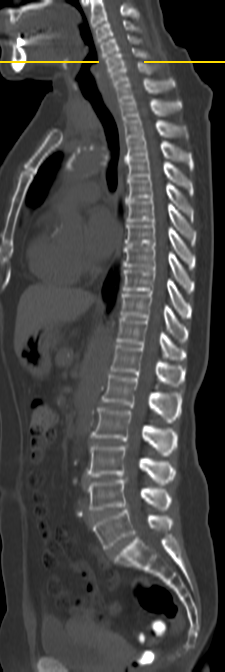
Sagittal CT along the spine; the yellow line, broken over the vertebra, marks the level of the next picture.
The slice is at C5.
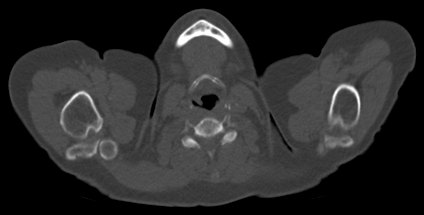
CT, axial slice, bone window.
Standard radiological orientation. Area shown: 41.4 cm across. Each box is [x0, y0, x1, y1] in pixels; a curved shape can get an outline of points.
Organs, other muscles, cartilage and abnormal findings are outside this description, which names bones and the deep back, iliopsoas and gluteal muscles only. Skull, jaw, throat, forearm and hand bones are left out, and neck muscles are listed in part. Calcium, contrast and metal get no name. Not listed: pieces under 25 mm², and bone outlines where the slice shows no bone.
Labeled structures:
- C5: [182, 114, 235, 137] and [222, 130, 237, 144]
- Part of C6: [182, 136, 198, 146]
- Right clavicle: [99, 140, 117, 158]
- Left humerus: [327, 82, 360, 133]
- Right humerus: [60, 89, 102, 140]
- Left scapula: [325, 133, 353, 147]
- Right scapula: [66, 133, 100, 159]
- Left paraspinal muscles (part): [219, 148, 240, 170]
- Right paraspinal muscles (part): [174, 153, 201, 173]